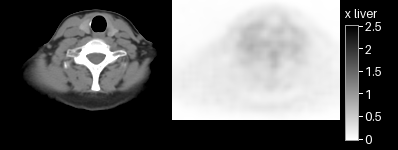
FDG PET/CT, axial view; CT on the left, PET in inverted gray scale on the right.
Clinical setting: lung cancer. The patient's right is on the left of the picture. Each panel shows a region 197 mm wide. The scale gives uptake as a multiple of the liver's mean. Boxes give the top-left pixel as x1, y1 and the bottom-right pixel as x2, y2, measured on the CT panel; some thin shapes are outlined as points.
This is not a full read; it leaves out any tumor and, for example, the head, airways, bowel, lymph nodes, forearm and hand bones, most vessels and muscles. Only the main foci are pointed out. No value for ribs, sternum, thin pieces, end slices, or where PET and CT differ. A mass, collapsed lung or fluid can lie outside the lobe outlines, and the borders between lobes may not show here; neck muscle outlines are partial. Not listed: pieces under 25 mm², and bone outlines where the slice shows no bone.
Lower neck.
| Structure | Location | Uptake |
|---|---|---|
| left thyroid lobe | x1=108 y1=25 x2=116 y2=35 | - |
| right thyroid lobe | x1=80 y1=20 x2=89 y2=32 | - |
| left deep back muscles (part) | x1=101 y1=70 x2=118 y2=87 | mean uptake 0.3 times the liver's |
| right deep back muscles (part) | x1=69 y1=67 x2=88 y2=86 | mean uptake 0.3 times the liver's |
| vertebra | outline 92,40 104,43 110,52 125,52 101,69 97,76 98,89 92,89 93,75 90,69 67,55 68,51 | - |